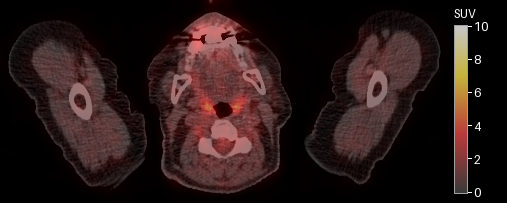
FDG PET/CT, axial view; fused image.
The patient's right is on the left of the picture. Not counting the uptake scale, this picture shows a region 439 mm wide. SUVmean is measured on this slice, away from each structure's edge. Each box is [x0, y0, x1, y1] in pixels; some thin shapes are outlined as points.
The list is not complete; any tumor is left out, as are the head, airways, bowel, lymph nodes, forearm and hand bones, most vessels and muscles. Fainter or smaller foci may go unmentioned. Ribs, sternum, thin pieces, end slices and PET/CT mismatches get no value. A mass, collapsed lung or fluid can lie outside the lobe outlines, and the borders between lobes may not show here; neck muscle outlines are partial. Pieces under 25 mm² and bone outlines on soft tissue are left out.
Level of the middle cervical spine.
[{"structure": "left humerus", "location": "[367, 70, 386, 108]", "uptake": "SUVmean 0.8"}, {"structure": "right humerus", "location": "[69, 83, 91, 120]", "uptake": "SUVmean 1.1"}, {"structure": "cervical vertebrae (parts of two levels)", "location": "[211, 121, 235, 137] and [227, 133, 235, 140] and [199, 138, 220, 157] and [228, 138, 250, 155]", "uptake": "SUVmean 1.8"}]
There is a focus of increased uptake at the level of the middle of the neck, left of the midline, in front of the spine (peak SUV 5.0 in this picture), at [232, 98, 244, 112]. A focus of increased uptake lies at the level of the middle of the neck, right of the midline, in front of the spine, at [201, 99, 213, 113]; peak SUV 5.0 in this picture. Focal uptake at the level of the middle of the neck, over 4 cm in front of the spine, at [196, 40, 199, 47]: peak SUV 3.4 in this picture.